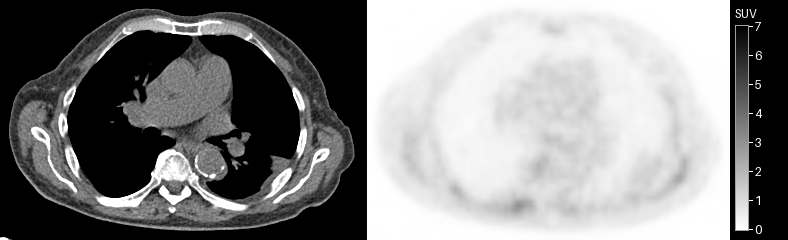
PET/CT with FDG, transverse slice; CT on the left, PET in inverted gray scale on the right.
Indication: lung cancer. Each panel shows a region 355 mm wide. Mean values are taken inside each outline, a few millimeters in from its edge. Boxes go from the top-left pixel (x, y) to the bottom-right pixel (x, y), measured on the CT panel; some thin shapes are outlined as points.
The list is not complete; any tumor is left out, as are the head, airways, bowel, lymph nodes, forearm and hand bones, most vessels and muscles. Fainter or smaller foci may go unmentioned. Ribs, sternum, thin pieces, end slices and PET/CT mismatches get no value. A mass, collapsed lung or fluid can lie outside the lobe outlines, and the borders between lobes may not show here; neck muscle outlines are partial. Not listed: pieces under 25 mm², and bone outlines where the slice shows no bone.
The slice passes through the chest.
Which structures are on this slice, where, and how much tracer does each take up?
Left lower lobe (208, 148) to (269, 197): SUVmean about 0.6. Right lower lobe, (85, 135) to (173, 197), SUVmean about 0.4. The left upper lobe is at (200, 36) to (298, 157), SUVmean about 0.3. Right upper lobe (68, 31) to (190, 170): SUVmean about 0.3. Aorta (162, 61) to (195, 94) and (194, 147) to (224, 178): SUVmean about 1.1. Pulmonary artery, (134, 56) to (228, 126) and (233, 142) to (244, 154), SUVmean about 1.0. Left deep back muscles (179, 198) to (215, 218): SUVmean about 1.4. The right deep back muscles are at (140, 198) to (167, 215). Left scapula: outline (323, 148) (328, 150) (327, 156) (312, 167) (308, 177) (297, 189) (275, 202) (274, 200) (278, 196) (292, 189) (307, 175) (315, 153). The right scapula is at outline (33, 127) (42, 129) (48, 135) (49, 157) (53, 167) (76, 190) (55, 174) (48, 161) (47, 146) (33, 135) (31, 131). The sternum is at (166, 22) to (203, 34). Vertebrae (parts of three levels), (156, 150) to (193, 180) and (160, 187) to (167, 192) and (182, 187) to (190, 194) and (159, 190) to (190, 203) and (169, 207) to (175, 212), SUVmean about 1.4. Right ribs: (97, 41) to (115, 60) and (63, 87) to (75, 106) and (59, 114) to (67, 137) and (66, 148) to (79, 178) and outline (153, 172) (157, 176) (158, 184) (137, 204) (114, 206) (99, 200) (102, 197) (124, 198) (141, 190) (151, 181). Left ribs at (245, 33) to (275, 63) and (293, 88) to (304, 110) and (297, 130) to (305, 158) and (265, 170) to (290, 198) and outline (194, 176) (197, 177) (198, 184) (210, 194) (244, 206) (239, 209) (214, 206) (192, 186) (191, 180).
Focal uptake in the right deep back muscles, at (146, 201) to (157, 210): peak SUV 3.0 in this picture.